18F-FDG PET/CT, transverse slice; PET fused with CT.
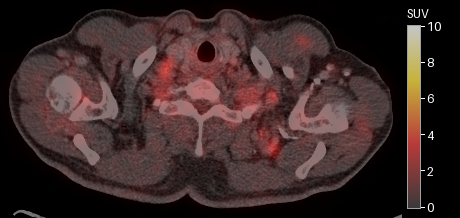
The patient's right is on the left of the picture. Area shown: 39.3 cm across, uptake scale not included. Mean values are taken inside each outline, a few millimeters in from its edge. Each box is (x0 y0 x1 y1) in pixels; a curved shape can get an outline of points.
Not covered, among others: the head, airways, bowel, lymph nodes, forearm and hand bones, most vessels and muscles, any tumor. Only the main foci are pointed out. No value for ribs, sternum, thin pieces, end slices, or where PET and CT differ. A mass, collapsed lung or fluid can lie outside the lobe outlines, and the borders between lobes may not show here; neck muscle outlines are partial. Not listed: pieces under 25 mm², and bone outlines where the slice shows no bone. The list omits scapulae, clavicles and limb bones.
Lower neck and top of the chest.
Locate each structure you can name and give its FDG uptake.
The left deep back muscles are at (205 120 232 151), SUVmean 0.8. Right deep back muscles (164 117 194 148): SUVmean 0.9. Vertebrae (parts of two levels) (168 79 219 99) and outline 163,102 185,102 189,103 192,106 193,110 196,112 196,114 199,117 202,117 203,115 207,114 209,109 212,108 213,106 225,106 226,108 230,109 231,111 238,111 239,112 239,116 241,117 241,121 233,122 232,121 228,121 227,119 222,118 218,114 206,114 204,118 202,119 201,128 199,129 199,148 201,149 201,153 197,154 196,153 196,149 197,148 197,140 199,139 199,122 197,121 196,117 192,113 189,114 185,114 184,113 163,114 160,113 159,109 162,107 162,103: SUVmean 1.7. The right rib is at (155 100 163 106). The left rib is at (240 105 255 117).
There is a focus of increased uptake in the lower neck, right of the midline (peak SUV 4.0 in this picture), at (159 60 172 81). A focus of increased uptake lies in the lower neck, left of the midline, at (268 142 277 154); peak SUV 3.4 in this picture. There is a focus of increased uptake in the lower neck, right of the midline, next to a right rib and the spine (peak SUV 2.7 in this picture), at (160 91 166 97).